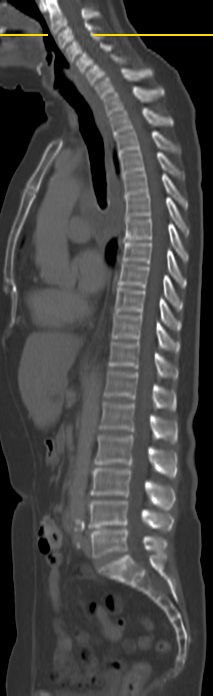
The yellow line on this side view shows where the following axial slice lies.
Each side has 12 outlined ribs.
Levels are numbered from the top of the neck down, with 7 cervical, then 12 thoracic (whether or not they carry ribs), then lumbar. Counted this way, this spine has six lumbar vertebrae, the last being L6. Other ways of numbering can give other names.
The line runs through the body of C3.
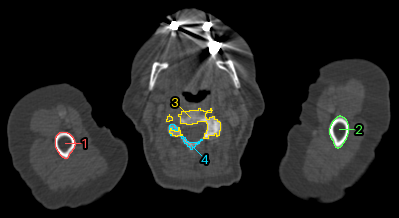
Transverse CT slice, bone window.
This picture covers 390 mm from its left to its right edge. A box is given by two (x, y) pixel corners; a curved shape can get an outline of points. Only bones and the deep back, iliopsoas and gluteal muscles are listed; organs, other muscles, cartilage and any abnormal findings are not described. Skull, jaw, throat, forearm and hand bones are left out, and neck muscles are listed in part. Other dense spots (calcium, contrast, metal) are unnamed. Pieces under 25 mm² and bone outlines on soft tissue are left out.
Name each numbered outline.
1: right humerus
2: left humerus
3: C3 vertebra
4: C4 vertebra